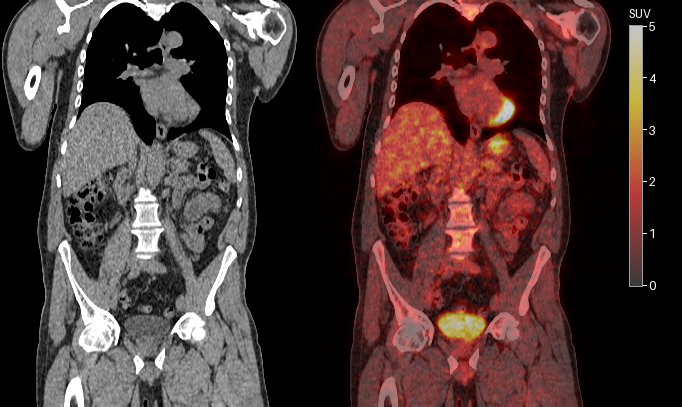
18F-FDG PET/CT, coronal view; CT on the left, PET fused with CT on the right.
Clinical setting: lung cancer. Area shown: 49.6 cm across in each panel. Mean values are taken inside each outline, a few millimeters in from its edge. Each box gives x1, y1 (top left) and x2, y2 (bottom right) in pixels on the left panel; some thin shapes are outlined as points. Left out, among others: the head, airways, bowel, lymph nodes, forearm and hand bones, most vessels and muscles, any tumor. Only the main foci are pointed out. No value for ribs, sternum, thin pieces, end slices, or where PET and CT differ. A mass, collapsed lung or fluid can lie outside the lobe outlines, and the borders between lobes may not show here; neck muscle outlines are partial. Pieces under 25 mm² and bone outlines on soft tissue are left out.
The plane lies in the middle of the trunk.
[{"structure": "urinary bladder", "location": "x1=124 y1=315 x2=169 y2=338", "uptake": "peak over SUV 5, where the scale ends"}, {"structure": "liver", "location": "x1=62 y1=103 x2=139 y2=196", "uptake": "SUVmean about 2.0"}, {"structure": "left lower lobe", "location": "outline 199,114 202,118 206,116 224,116 231,140 216,128 210,127 195,128 188,132 182,132 175,138 168,140 170,129 186,128", "uptake": "SUVmean about 0.3, well below the liver"}, {"structure": "right lower lobe", "location": "outline 131,83 138,88 137,93 141,99 144,112 153,118 154,132 149,143 142,140 137,134 131,121 131,114 114,102 96,100 87,104 79,113 82,99 87,98 94,92 104,88 126,90", "uptake": "SUVmean about 0.4, well below the liver"}, {"structure": "right middle lobe", "location": "x1=82 y1=71 x2=130 y2=98", "uptake": "SUVmean about 0.3, well below the liver"}, {"structure": "left upper lobe", "location": "x1=160 y1=4 x2=226 y2=117", "uptake": "SUVmean about 0.4, well below the liver"}, {"structure": "right upper lobe", "location": "x1=84 y1=4 x2=161 y2=74", "uptake": "SUVmean about 0.3, well below the liver"}, {"structure": "pancreas", "location": "x1=171 y1=159 x2=189 y2=172", "uptake": "SUVmean about 2.0, similar to the liver"}, {"structure": "spleen", "location": "outline 199,131 208,131 224,143 233,159 234,181 229,181 225,177 223,169 218,166 211,151 211,144 199,134", "uptake": "SUVmean about 1.4, below the liver"}, {"structure": "stomach", "location": "x1=173 y1=141 x2=196 y2=157", "uptake": "SUVmean about 2.8, above the liver"}, {"structure": "myocardium", "location": "x1=176 y1=98 x2=199 y2=123", "uptake": "over SUV 5, where the scale ends"}, {"structure": "left atrium", "location": "x1=142 y1=79 x2=185 y2=115", "uptake": "SUVmean about 1.5, below the liver"}, {"structure": "left ventricle", "location": "x1=179 y1=103 x2=186 y2=115"}, {"structure": "aorta", "location": "x1=146 y1=141 x2=163 y2=185 and x1=166 y1=34 x2=182 y2=48", "uptake": "SUVmean about 1.7, similar to the liver"}, {"structure": "left iliac artery", "location": "x1=155 y1=261 x2=166 y2=273 and x1=178 y1=294 x2=183 y2=299"}, {"structure": "right iliac artery", "location": "outline 133,268 138,268 137,275 135,277 127,278 125,282 120,285 116,295 112,295 112,291 115,287 127,277"}, {"structure": "left iliac vein", "location": "x1=138 y1=259 x2=156 y2=273", "uptake": "SUVmean about 1.4, below the liver"}, {"structure": "left external iliac vein", "location": "x1=176 y1=298 x2=183 y2=310"}, {"structure": "right common iliac vein", "location": "x1=127 y1=255 x2=137 y2=269", "uptake": "SUVmean about 1.2, below the liver"}, {"structure": "right iliac vein", "location": "x1=110 y1=296 x2=116 y2=308"}, {"structure": "inferior vena cava", "location": "x1=129 y1=152 x2=135 y2=173 and x1=147 y1=109 x2=155 y2=115"}, {"structure": "pulmonary artery", "location": "x1=127 y1=69 x2=148 y2=76 and x1=166 y1=58 x2=178 y2=68", "uptake": "SUVmean about 1.2, below the liver"}, {"structure": "left gluteus medius", "location": "x1=229 y1=268 x2=238 y2=307"}, {"structure": "right gluteus medius", "location": "x1=49 y1=257 x2=64 y2=333", "uptake": "SUVmean about 0.9"}, {"structure": "left gluteus minimus", "location": "x1=217 y1=272 x2=234 y2=316", "uptake": "SUVmean about 0.8"}, {"structure": "right gluteus minimus", "location": "x1=65 y1=276 x2=76 y2=333", "uptake": "SUVmean about 0.6"}, {"structure": "left iliopsoas", "location": "outline 166,219 170,223 170,228 178,247 191,264 193,275 196,278 206,269 206,266 216,253 222,253 219,273 203,300 201,310 190,310 184,305 185,281 178,259 166,235 and x1=204 y1=330 x2=222 y2=363", "uptake": "SUVmean about 0.8"}, {"structure": "right iliopsoas", "location": "x1=71 y1=218 x2=130 y2=308 and x1=84 y1=360 x2=90 y2=370", "uptake": "SUVmean about 0.8"}, {"structure": "left ilium", "location": "outline 227,246 231,246 234,249 235,256 228,264 224,277 213,294 213,308 210,314 206,314 204,312 206,298 220,273 223,253", "uptake": "SUVmean about 1.4"}, {"structure": "left hip bone around the acetabulum", "location": "x1=171 y1=311 x2=200 y2=338", "uptake": "SUVmean about 1.2"}, {"structure": "left pubic bone", "location": "x1=155 y1=349 x2=163 y2=368"}, {"structure": "right ilium and acetabulum", "location": "outline 63,240 67,240 71,273 81,290 98,308 108,311 116,321 118,326 116,344 115,338 110,337 112,334 104,327 86,325 82,320 80,304 77,301 68,277 67,268 63,263 58,248", "uptake": "SUVmean about 1.2"}, {"structure": "right pubic bone", "location": "x1=133 y1=356 x2=142 y2=374"}, {"structure": "left femur", "location": "x1=192 y1=326 x2=204 y2=340"}, {"structure": "right femur", "location": "x1=78 y1=323 x2=112 y2=352 and x1=64 y1=375 x2=83 y2=406", "uptake": "SUVmean about 0.6"}, {"structure": "left humerus", "location": "x1=253 y1=8 x2=285 y2=44", "uptake": "SUVmean about 0.6"}, {"structure": "right humerus", "location": "x1=24 y1=66 x2=40 y2=100", "uptake": "SUVmean about 0.7"}, {"structure": "left scapula", "location": "x1=232 y1=11 x2=260 y2=37 and x1=261 y1=0 x2=278 y2=8", "uptake": "SUVmean about 1.2"}, {"structure": "right scapula", "location": "outline 56,0 63,0 68,6 76,6 88,0 92,1 83,7 76,7 71,10 68,19 69,27 66,33 58,33 57,28 65,22 65,15 58,7", "uptake": "SUVmean about 0.8"}, {"structure": "vertebrae (parts of five levels)", "location": "x1=143 y1=0 x2=164 y2=20 and x1=134 y1=188 x2=155 y2=200 and x1=132 y1=204 x2=159 y2=226 and x1=133 y1=229 x2=160 y2=250 and x1=137 y1=255 x2=150 y2=258", "uptake": "SUVmean about 2.2"}, {"structure": "right ribs", "location": "outline 117,0 137,0 143,4 145,10 141,7 137,7 133,3 123,1 122,3 117,3 114,7 109,8 102,16 100,16 103,9 and x1=86 y1=32 x2=91 y2=42 and x1=81 y1=51 x2=84 y2=61 and x1=77 y1=66 x2=83 y2=76 and x1=77 y1=81 x2=81 y2=91 and x1=75 y1=96 x2=80 y2=108 and x1=70 y1=116 x2=75 y2=127 and x1=61 y1=141 x2=66 y2=153 and x1=56 y1=174 x2=59 y2=185"}, {"structure": "left ribs", "location": "x1=166 y1=2 x2=172 y2=10 and x1=209 y1=21 x2=217 y2=29 and x1=223 y1=39 x2=229 y2=50 and x1=227 y1=58 x2=231 y2=70 and x1=228 y1=77 x2=231 y2=87 and x1=226 y1=94 x2=230 y2=104 and x1=225 y1=111 x2=230 y2=123 and x1=231 y1=135 x2=238 y2=149 and x1=237 y1=167 x2=240 y2=179 and x1=237 y1=197 x2=240 y2=205"}]